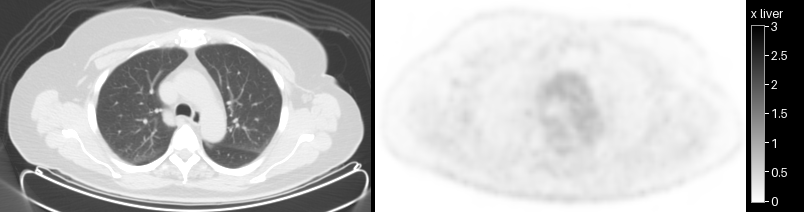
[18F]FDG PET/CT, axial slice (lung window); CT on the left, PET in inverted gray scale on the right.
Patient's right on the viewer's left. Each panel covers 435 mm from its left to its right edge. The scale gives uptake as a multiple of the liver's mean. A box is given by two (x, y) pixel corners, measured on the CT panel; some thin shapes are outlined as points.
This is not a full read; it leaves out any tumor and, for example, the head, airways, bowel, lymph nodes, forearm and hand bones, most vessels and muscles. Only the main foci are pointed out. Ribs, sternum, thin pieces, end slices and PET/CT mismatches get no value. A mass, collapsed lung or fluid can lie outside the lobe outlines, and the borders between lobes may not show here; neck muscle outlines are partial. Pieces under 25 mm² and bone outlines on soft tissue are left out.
Thoracic level.
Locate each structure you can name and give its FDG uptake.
Left lower lobe, (202, 140)-(260, 167), mean uptake 0.3 times the liver's. Right lower lobe: (134, 149)-(166, 164). Left upper lobe, (195, 44)-(282, 152), mean uptake 0.2 times the liver's. Right upper lobe, (96, 48)-(187, 163), mean uptake 0.2 times the liver's. The aorta is at (178, 72)-(225, 140), mean uptake 0.7 times the liver's. Left deep back muscles (189, 165)-(213, 180): mean uptake 0.3 times the liver's. Right deep back muscles, (156, 165)-(180, 180), mean uptake 0.3 times the liver's. Left scapula: outline (303, 134) (311, 134) (313, 137) (310, 140) (299, 143) (292, 154) (273, 166) (266, 173) (264, 179) (251, 181) (254, 177) (265, 172) (271, 166) (288, 156). Right scapula: outline (68, 129) (75, 131) (84, 149) (90, 155) (108, 165) (119, 176) (113, 176) (104, 164) (97, 162) (88, 155) (76, 138) (65, 136) (63, 130). Sternum at (180, 29)-(205, 47). The vertebrae (parts of two levels) are at (173, 126)-(198, 150) and (170, 155)-(181, 161) and (188, 155)-(198, 161) and (170, 158)-(198, 180), mean uptake 0.6 times the liver's. Right ribs at (130, 44)-(150, 56) and (95, 71)-(107, 91) and (88, 105)-(96, 131) and outline (171, 147) (171, 153) (157, 166) (149, 170) (127, 171) (114, 162) (117, 161) (132, 167) (148, 165) (162, 157). The left ribs are at (243, 45)-(254, 54) and (273, 71)-(283, 88) and (279, 108)-(287, 131) and outline (199, 148) (212, 162) (226, 169) (244, 168) (261, 160) (256, 167) (246, 173) (240, 175) (225, 173) (213, 168) (199, 154).